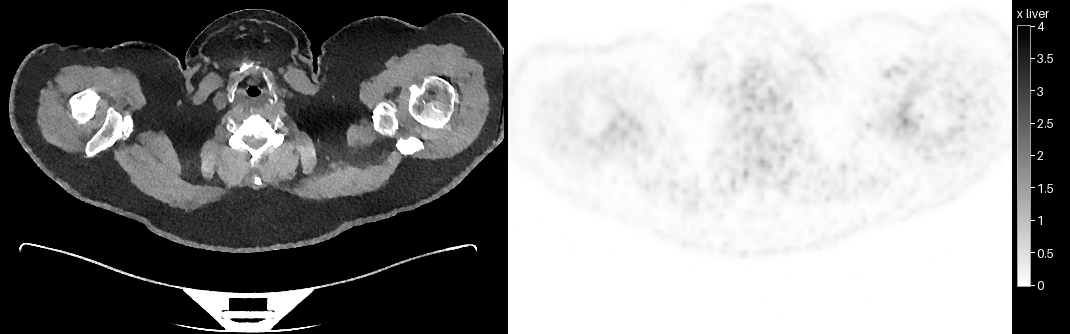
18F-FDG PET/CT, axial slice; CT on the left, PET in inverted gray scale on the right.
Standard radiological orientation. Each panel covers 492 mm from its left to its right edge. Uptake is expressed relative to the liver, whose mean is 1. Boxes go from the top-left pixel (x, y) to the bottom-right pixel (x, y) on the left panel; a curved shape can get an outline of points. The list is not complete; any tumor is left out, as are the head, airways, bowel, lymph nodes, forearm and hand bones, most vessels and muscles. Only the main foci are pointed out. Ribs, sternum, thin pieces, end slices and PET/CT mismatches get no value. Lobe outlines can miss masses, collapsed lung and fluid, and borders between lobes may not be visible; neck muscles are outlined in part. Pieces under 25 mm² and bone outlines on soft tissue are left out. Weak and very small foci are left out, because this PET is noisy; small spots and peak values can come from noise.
Middle of the neck.
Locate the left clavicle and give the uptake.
At (368, 102) to (398, 134); mean uptake 0.6 times the liver's.
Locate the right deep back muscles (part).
At (224, 160) to (242, 176).
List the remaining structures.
Right humerus: (67, 89) to (100, 127); mean uptake 0.1 times the liver's
Cervical vertebrae (parts of two levels): (227, 116) to (270, 160) and (274, 118) to (281, 127) and (274, 133) to (281, 138) and (265, 138) to (283, 147); mean uptake 0.5 times the liver's
Right scapula: (87, 108) to (123, 157); mean uptake 0.6 times the liver's
Right clavicle: (122, 113) to (134, 138)
Left deep back muscles (part): (264, 150) to (292, 178); mean uptake 0.4 times the liver's
Left scapula: (397, 136) to (422, 155); mean uptake 0.4 times the liver's
Left humerus: (408, 75) to (455, 127); mean uptake 0.3 times the liver's